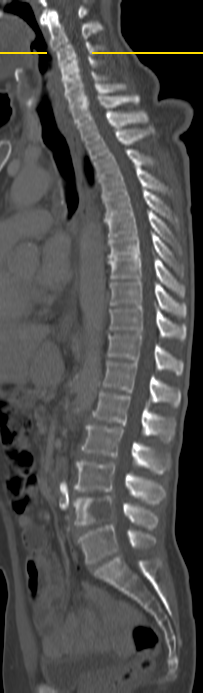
The yellow line on this side view shows where the following axial slice lies.
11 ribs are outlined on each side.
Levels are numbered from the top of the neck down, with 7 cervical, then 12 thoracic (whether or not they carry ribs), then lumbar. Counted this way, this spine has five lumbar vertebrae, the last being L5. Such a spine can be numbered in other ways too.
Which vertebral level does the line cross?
The line runs through the body of C3.
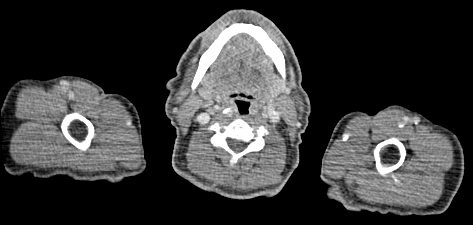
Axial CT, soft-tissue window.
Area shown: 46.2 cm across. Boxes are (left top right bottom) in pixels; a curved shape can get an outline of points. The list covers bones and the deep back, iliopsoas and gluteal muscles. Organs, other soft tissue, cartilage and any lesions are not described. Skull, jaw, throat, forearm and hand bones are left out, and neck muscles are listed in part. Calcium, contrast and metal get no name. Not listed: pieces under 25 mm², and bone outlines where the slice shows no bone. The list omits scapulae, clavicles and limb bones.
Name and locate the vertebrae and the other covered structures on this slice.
C3: outline 238,119 251,128 252,137 225,138 226,146 236,155 256,140 259,127 268,134 261,136 261,149 245,152 232,164 229,151 212,143 215,132 210,127 217,124 220,127 218,132 223,133 226,131 224,127